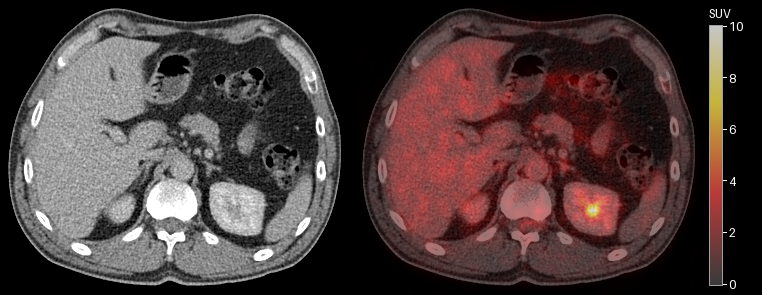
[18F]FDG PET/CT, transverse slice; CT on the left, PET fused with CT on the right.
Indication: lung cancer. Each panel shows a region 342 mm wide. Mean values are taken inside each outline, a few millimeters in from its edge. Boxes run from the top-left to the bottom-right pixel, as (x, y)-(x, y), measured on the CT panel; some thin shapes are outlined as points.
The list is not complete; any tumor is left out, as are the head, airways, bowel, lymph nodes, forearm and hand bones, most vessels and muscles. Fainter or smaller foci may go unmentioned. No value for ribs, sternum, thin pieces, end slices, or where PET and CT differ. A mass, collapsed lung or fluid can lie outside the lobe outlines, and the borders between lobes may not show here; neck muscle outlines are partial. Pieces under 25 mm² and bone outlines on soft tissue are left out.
Abdomen.
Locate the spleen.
At (266, 175)-(311, 240).
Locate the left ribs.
At (306, 72)-(316, 88) and (317, 117)-(323, 134) and (317, 161)-(323, 179) and (297, 218)-(310, 234) and (203, 232)-(217, 243) and (255, 249)-(273, 259).
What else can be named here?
Vertebra: (147, 189)-(196, 219) and (158, 232)-(183, 254)
Right ribs: (32, 100)-(42, 125) and (24, 158)-(31, 180) and (37, 210)-(49, 228) and (123, 226)-(142, 240) and (72, 243)-(89, 254)
Left deep back muscles: (175, 238)-(246, 273); SUVmean 0.8
Left adrenal gland: (203, 161)-(220, 176)
Stomach: (146, 52)-(193, 103); SUVmean 0.9
Right adrenal gland: (137, 161)-(153, 182)
Left kidney: (209, 181)-(265, 236); SUVmean 3.1
Inferior vena cava: (140, 149)-(162, 159)
Right kidney: (104, 193)-(134, 223); SUVmean 2.6
Aorta: (171, 158)-(193, 179); SUVmean 2.1
Liver: (34, 36)-(165, 237); SUVmean 2.2
Portal and splenic vein: (107, 127)-(125, 142) and (204, 149)-(213, 157)
Right deep back muscles: (101, 238)-(163, 268); SUVmean 0.7
Pancreas: (180, 113)-(219, 149); SUVmean 1.7
Increased uptake in or close to the left kidney lies at (225, 198)-(250, 218); peak above SUV 10, the top of the scale.